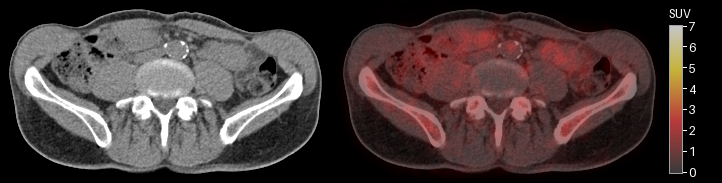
FDG PET/CT, transverse slice; left: CT; right: fused PET/CT.
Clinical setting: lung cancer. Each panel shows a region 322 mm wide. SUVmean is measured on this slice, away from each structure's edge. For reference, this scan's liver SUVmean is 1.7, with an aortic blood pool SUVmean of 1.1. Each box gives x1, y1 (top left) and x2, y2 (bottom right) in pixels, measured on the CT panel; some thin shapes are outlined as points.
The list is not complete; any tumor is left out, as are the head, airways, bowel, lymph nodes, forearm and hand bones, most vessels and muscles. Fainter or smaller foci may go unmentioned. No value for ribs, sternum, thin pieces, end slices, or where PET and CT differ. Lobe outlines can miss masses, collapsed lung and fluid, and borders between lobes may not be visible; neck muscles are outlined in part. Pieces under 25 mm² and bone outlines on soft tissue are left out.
Level of the iliac crests.
Anatomy and uptake:
Aorta: x1=169 y1=42 x2=187 y2=58
Left paraspinal muscles: x1=172 y1=123 x2=216 y2=164; mean SUV 0.6
Right paraspinal muscles: x1=114 y1=119 x2=159 y2=164; mean SUV 0.5
Left gluteus medius: outline 282,103 288,103 288,108 281,118 253,133 243,135 254,120
Right gluteus medius: outline 39,100 61,106 78,117 87,126 90,138 80,138 46,115 37,105; mean SUV 0.7
Left psoas muscle: x1=196 y1=60 x2=231 y2=98; mean SUV 0.7
Left iliopsoas muscle: x1=237 y1=102 x2=248 y2=107
Right psoas muscle: x1=91 y1=60 x2=135 y2=98; mean SUV 1.0
Right iliacus muscle: outline 49,83 87,100 93,107 77,104 63,98 49,87
Left iliac bone: outline 294,72 301,74 301,93 254,116 230,144 223,144 220,129 225,120 272,99; mean SUV 1.4
Right iliac bone: outline 29,66 34,66 44,84 57,96 99,114 110,131 110,145 102,147 97,144 91,129 73,111 32,95 25,84 25,72; mean SUV 1.4
Vertebrae (parts of two levels): x1=149 y1=91 x2=158 y2=95 and x1=171 y1=92 x2=178 y2=95 and outline 136,96 150,99 151,105 163,116 173,109 168,117 164,145 162,123 155,111 148,108 137,113 132,111 130,105 117,105 120,100 and x1=176 y1=96 x2=196 y2=113 and x1=200 y1=100 x2=210 y2=105 and x1=142 y1=111 x2=150 y2=118 and x1=179 y1=111 x2=188 y2=119; mean SUV 1.5